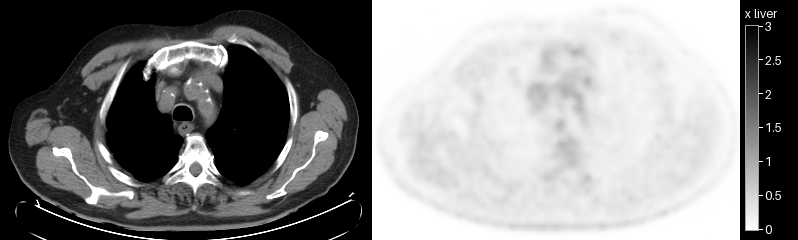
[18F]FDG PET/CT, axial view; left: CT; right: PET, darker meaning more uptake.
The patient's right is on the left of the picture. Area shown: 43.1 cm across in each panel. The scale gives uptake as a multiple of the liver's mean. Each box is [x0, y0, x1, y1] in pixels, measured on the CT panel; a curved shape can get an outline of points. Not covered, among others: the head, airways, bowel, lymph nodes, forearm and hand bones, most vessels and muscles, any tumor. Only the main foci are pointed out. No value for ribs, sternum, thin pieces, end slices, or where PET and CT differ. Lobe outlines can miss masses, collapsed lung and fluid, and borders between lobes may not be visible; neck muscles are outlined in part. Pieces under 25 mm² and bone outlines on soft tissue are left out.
Thoracic level.
[{"structure": "right lower lobe", "location": "[111, 144, 126, 160]"}, {"structure": "left upper lobe", "location": "[206, 46, 288, 184]", "uptake": "mean uptake 0.2 times the liver's"}, {"structure": "right upper lobe", "location": "[107, 66, 182, 180]", "uptake": "mean uptake 0.2 times the liver's"}, {"structure": "aorta", "location": "[191, 81, 203, 101]"}, {"structure": "left deep back muscles", "location": "[198, 185, 225, 205]", "uptake": "mean uptake 0.3 times the liver's"}, {"structure": "right deep back muscles", "location": "[159, 183, 190, 206]", "uptake": "mean uptake 0.3 times the liver's"}, {"structure": "left scapula", "location": "outline 318,131 325,132 327,136 315,145 314,154 310,161 299,169 286,184 285,193 268,197 311,157 314,137"}, {"structure": "right scapula", "location": "outline 56,147 70,150 78,172 92,185 112,192 129,190 132,195 101,194 94,203 88,202 86,199 91,194 89,186 73,170 65,156 54,154 53,149"}, {"structure": "sternum", "location": "[166, 41, 216, 64]"}, {"structure": "vertebrae (parts of two levels)", "location": "[183, 136, 208, 161] and [167, 161, 218, 190]", "uptake": "mean uptake 0.7 times the liver's"}, {"structure": "right ribs", "location": "outline 124,64 126,64 115,87 110,105 101,119 100,111 105,98 and [144, 72, 148, 79] and [100, 145, 110, 162] and [169, 157, 183, 173] and [112, 169, 136, 185]"}, {"structure": "left ribs", "location": "[244, 43, 255, 51] and [287, 85, 296, 123] and [276, 141, 290, 169] and [209, 159, 219, 175]"}]